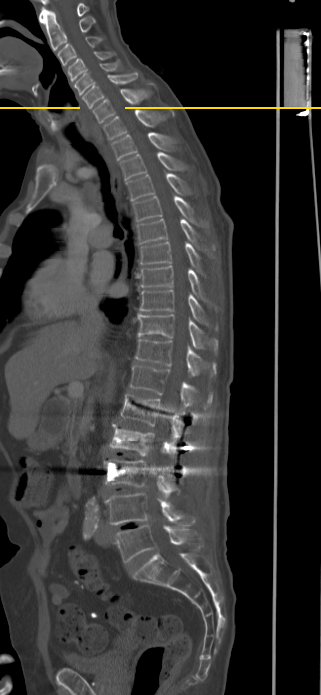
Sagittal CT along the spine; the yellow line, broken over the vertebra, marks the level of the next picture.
The line runs through the body of C7.
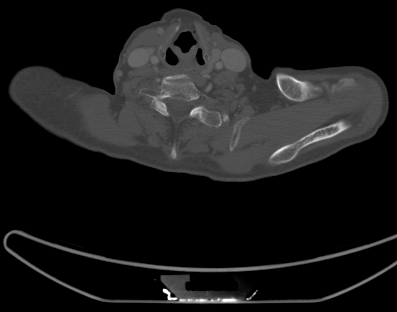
Axial CT, bone window.
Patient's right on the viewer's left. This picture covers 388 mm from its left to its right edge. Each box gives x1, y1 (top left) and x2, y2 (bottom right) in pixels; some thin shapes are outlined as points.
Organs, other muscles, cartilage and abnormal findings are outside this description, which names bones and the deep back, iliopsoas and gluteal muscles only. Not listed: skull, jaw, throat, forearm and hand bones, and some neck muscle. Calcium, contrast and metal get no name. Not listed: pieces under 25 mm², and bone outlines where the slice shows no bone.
On this slice:
- Part of C6: x1=164 y1=73 x2=187 y2=79
- C7 vertebra: x1=139 y1=80 x2=199 y2=115
- Part of T1: x1=190 y1=106 x2=221 y2=126 and x1=171 y1=147 x2=175 y2=155
- Left clavicle: x1=277 y1=74 x2=328 y2=101
- Left scapula: outline 347,78 358,84 360,95 349,118 352,125 306,145 287,161 271,162 270,156 281,147 344,117 343,104 331,89 and x1=231 y1=117 x2=248 y2=145
- Left deep back muscles: x1=182 y1=123 x2=209 y2=149
- Right deep back muscles: x1=140 y1=112 x2=166 y2=142